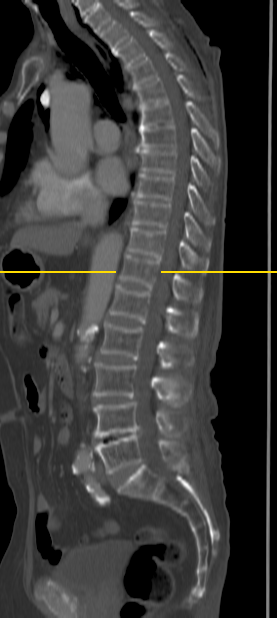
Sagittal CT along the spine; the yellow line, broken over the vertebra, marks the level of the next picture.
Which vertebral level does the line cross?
Level: T12.
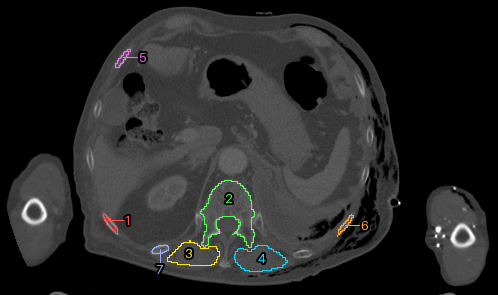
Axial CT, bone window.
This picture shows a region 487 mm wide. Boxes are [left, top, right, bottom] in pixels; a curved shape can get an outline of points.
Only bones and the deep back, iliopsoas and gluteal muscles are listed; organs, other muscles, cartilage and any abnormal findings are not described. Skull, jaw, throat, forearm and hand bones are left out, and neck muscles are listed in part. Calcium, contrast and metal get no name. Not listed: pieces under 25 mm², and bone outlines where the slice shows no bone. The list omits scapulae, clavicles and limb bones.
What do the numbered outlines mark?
1: right rib 10
2: T12
3: right paraspinal muscles
4: left paraspinal muscles
5: right rib 7
6: left rib 10
7: right rib 11
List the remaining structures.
Part of T11: [220, 251, 230, 267]
Left rib 7: [355, 75, 364, 96]
Left rib 8: [366, 128, 373, 145]
Left rib 9: [361, 168, 368, 184]
Left rib 11: [292, 249, 311, 257]
Left rib 12: [255, 218, 262, 227]
Right rib 8: [94, 101, 100, 117]
Right rib 9: [86, 149, 93, 170]
Right rib 12: [196, 214, 202, 226]